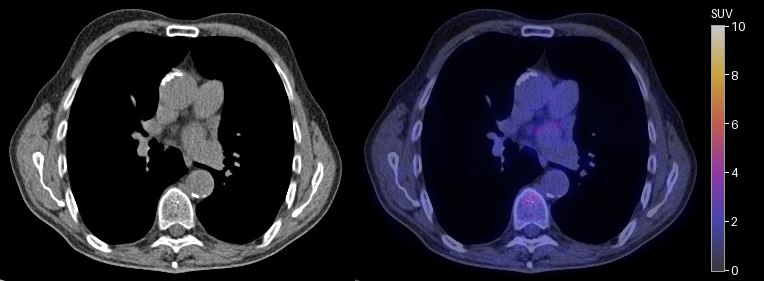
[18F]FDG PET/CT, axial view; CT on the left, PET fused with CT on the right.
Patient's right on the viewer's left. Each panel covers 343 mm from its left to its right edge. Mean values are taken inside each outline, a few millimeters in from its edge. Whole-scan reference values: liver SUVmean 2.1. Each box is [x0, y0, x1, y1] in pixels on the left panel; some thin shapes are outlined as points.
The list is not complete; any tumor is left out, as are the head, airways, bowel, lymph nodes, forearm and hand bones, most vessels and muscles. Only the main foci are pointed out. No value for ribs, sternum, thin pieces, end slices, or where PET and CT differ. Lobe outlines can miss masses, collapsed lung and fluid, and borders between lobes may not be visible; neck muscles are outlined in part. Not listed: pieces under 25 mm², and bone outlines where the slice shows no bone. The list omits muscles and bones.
Chest.
Structures:
- Left lower lobe: [197, 149, 292, 243]; SUVmean 0.2, well below the liver
- Right lower lobe: [68, 149, 185, 243]; SUVmean 0.3, well below the liver
- Right middle lobe: [68, 110, 153, 156]; SUVmean 0.3, well below the liver
- Left upper lobe: [191, 36, 292, 154]; SUVmean 0.3, well below the liver
- Right upper lobe: [69, 33, 187, 126]; SUVmean 0.2, well below the liver
- Left atrium: [185, 129, 201, 146]
- Aorta: [160, 75, 195, 106] and [185, 169, 213, 197]; SUVmean 1.6, below the liver
- Pulmonary artery: [192, 78, 224, 117]; SUVmean 1.7, below the liver